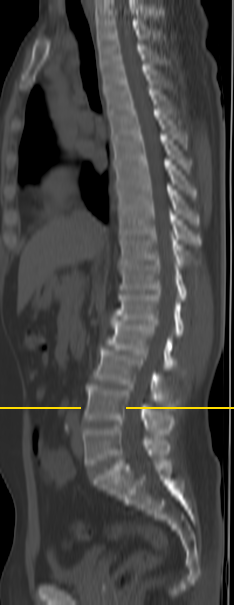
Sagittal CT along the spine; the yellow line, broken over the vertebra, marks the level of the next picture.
Level: L4.
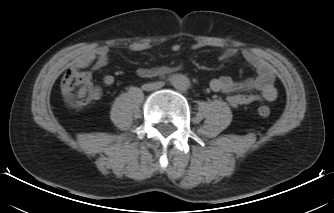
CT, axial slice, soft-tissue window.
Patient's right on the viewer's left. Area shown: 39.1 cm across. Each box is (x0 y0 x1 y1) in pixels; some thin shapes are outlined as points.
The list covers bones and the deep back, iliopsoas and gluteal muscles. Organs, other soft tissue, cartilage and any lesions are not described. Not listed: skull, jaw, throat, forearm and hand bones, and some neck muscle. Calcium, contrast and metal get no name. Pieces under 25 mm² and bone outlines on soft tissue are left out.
The part of L3 is at (160 155 166 166) and (175 141 181 149). L4 vertebra: (135 90 203 151). Left deep back muscles at (170 146 231 186). Right deep back muscles at (99 139 158 178). Left psoas at (197 101 229 135). Right psoas: (112 88 142 127).